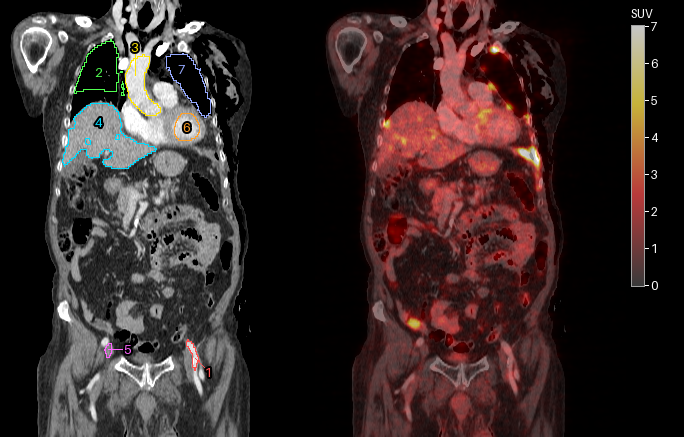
[18F]FDG PET/CT, coronal slice; left: CT; right: fused PET/CT.
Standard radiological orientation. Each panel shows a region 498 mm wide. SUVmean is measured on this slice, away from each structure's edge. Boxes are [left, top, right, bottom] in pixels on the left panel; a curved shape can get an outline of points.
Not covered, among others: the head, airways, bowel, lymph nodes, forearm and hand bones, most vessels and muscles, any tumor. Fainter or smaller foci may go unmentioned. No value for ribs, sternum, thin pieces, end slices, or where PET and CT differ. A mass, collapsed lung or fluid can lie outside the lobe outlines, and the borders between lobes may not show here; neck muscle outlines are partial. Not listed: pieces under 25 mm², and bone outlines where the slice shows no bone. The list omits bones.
The plane lies in the middle of the trunk.
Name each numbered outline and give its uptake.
1: left iliac or femoral artery
2: right upper lobe, SUVmean about 0.5, well below the liver
3: aorta, SUVmean about 1.6, below the liver
4: liver, SUVmean about 2.2
5: right iliac or femoral vein
6: left ventricle, SUVmean about 2.1, similar to the liver
7: left upper lobe, SUVmean about 0.6, well below the liver
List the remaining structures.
Gallbladder: [63, 150, 91, 177]; SUVmean about 1.4, below the liver
Right middle lobe: [70, 90, 124, 117]; SUVmean about 0.5, well below the liver
Pancreas: [117, 184, 140, 217] and [159, 180, 177, 200]; SUVmean about 1.9, similar to the liver
Stomach: [153, 152, 185, 177]; SUVmean about 2.1, similar to the liver
Myocardium: [159, 105, 205, 145]; SUVmean about 2.7, above the liver
Right atrium: [120, 99, 144, 134]; SUVmean about 1.9, similar to the liver
Right ventricle: [138, 116, 166, 145]; SUVmean about 1.9, similar to the liver
Right iliac or femoral artery: [101, 338, 107, 346]
Left iliac or femoral vein: [182, 349, 193, 374]; SUVmean about 0.9, below the liver
Portal and splenic vein: [130, 189, 144, 202] and [153, 193, 163, 203] and [104, 150, 109, 155]
Junction of the right ventricular outflow tract and the main pulmonary artery: [152, 81, 177, 110]; SUVmean about 1.6, below the liver
Left iliopsoas: [208, 341, 222, 363]
Right iliopsoas: [71, 321, 97, 378]; SUVmean about 0.7
There is a focus of increased uptake in the lower chest or upper abdomen, left of the midline (peak over SUV 7, where the scale ends), at [202, 146, 224, 166]. Focal uptake in the chest, left of the midline, next to the left upper lobe and a left rib, at [174, 47, 183, 53]: peak over SUV 7, where the scale ends. Focal uptake in the chest, left of the midline, next to the left upper lobe and the pulmonary artery, at [173, 83, 180, 89]: peak SUV 5.1 in this picture. There is a focus of increased uptake in the chest, left of the midline, next to the left upper lobe and a left rib (peak SUV 4.9 in this picture), at [209, 113, 213, 117].
There is increased uptake outside the named organs at [93, 319, 103, 327] (peak SUV 5.7 in this picture). Uptake is also increased at [68, 120, 74, 127] (peak SUV 6.2 in this picture).